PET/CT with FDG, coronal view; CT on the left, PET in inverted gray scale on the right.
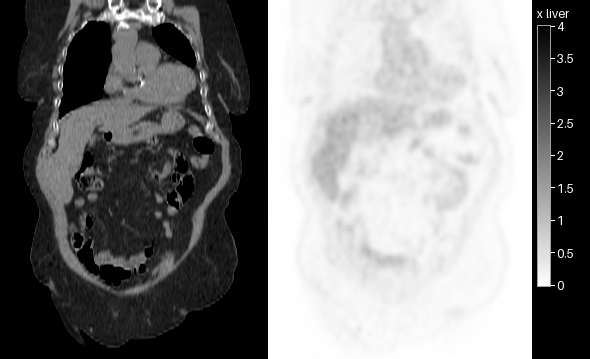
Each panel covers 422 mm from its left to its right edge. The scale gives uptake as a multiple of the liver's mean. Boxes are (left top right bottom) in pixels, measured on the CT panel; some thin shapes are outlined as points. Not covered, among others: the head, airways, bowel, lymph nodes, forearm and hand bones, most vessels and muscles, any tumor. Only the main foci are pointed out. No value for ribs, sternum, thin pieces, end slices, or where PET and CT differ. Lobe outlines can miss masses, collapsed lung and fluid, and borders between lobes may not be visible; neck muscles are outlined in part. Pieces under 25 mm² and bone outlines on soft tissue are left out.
The plane lies in the front part of the trunk.
On this slice:
Liver: outline 101,100 122,100 127,106 154,106 154,108 146,111 145,115 135,121 134,124 129,124 128,127 117,127 116,130 99,130 102,122 96,122 91,131 92,134 96,134 93,146 89,146 88,143 85,144 80,164 71,178 71,189 73,190 71,199 68,202 62,202 61,199 57,199 52,190 42,180 42,165 45,164 49,156 53,156 57,152 62,119 68,119 74,109 82,109 83,106 94,106 95,103 100,103; here 1.0 times the whole liver's mean
Right middle lobe: (61 69 107 115); mean uptake 0.3 times the liver's
Left upper lobe: (153 25 195 65); mean uptake 0.2 times the liver's
Right upper lobe: (64 22 110 74); mean uptake 0.2 times the liver's
Stomach: (111 109 184 146); mean uptake 0.7 times the liver's
Myocardium: (154 62 195 96); mean uptake 0.5 times the liver's
Right atrium: (103 66 127 96); mean uptake 0.7 times the liver's
Left ventricle: (166 69 190 90); mean uptake 0.6 times the liver's
Right ventricle: (126 59 183 105); mean uptake 0.7 times the liver's
Aorta: (112 28 136 80); mean uptake 0.7 times the liver's
Pulmonary artery: (137 44 158 61); mean uptake 0.7 times the liver's
Left clavicle: (147 0 160 15); mean uptake 0.5 times the liver's
Right clavicle: (109 0 123 11); mean uptake 0.5 times the liver's
Sternum: (116 9 149 21)
Right ribs: (81 19 86 27) and (63 47 66 55) and (59 66 62 74) and (58 81 62 90) and (55 94 60 108) and (53 119 57 130)
Left ribs: (195 53 199 61) and (200 72 204 80) and (200 87 206 96) and (205 106 210 115) and (207 122 212 127)